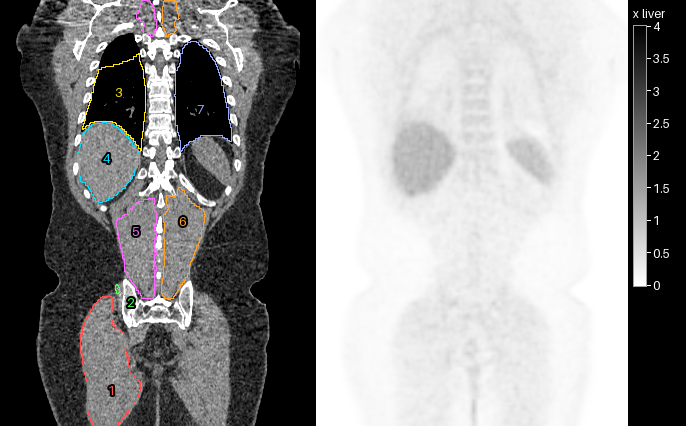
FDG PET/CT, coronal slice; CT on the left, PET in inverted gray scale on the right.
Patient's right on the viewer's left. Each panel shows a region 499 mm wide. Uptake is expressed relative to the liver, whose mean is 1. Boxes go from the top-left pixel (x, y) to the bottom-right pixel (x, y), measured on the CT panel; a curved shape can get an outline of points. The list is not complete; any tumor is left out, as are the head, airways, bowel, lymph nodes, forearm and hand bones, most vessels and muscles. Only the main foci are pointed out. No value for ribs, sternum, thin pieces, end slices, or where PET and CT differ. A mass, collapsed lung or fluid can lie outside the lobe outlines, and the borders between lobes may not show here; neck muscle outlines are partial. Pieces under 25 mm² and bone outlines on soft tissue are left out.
The plane lies in the back part of the trunk.
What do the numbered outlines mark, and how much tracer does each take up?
1: right gluteus maximus, about 0.3 x liver
2: right gluteus medius
3: lower lobe of the right lung, about 0.4 x liver
4: liver, mean uptake on this slice 1.0 times the whole liver's mean
5: right paraspinal muscles, about 0.3 x liver
6: left paraspinal muscles, about 0.3 x liver
7: lower lobe of the left lung, about 0.3 x liver
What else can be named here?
Upper lobe of the right lung: (99, 35) to (137, 68); about 0.3 x liver
Spleen: (191, 138) to (230, 185); about 0.9 x liver
Left gluteus maximus: (175, 296) to (227, 425); about 0.3 x liver
Left iliac bone: (179, 281) to (191, 325); about 0.4 x liver
Right iliac bone: (122, 278) to (135, 327); about 0.4 x liver
Sacrum: (131, 294) to (184, 328); about 0.4 x liver
Left scapula: outline (229, 0) (235, 0) (236, 2) (218, 15) (218, 21) (226, 28) (228, 43) (233, 48) (239, 48) (242, 54) (239, 71) (232, 50) (226, 43) (227, 38) (222, 26) (218, 24) (215, 16) (210, 12) (199, 12) (199, 9) (221, 9); about 0.4 x liver
Right scapula: outline (82, 0) (90, 0) (95, 4) (112, 3) (118, 0) (118, 3) (117, 5) (104, 6) (93, 18) (90, 23) (90, 34) (84, 42) (79, 59) (77, 59) (73, 52) (74, 45) (76, 41) (82, 41) (87, 36) (90, 20) (96, 11) (89, 2); about 0.4 x liver
Vertebrae (parts of 16 levels): (153, 0) to (158, 3) and (157, 12) to (159, 21) and (155, 28) to (163, 36) and (143, 34) to (176, 50) and (147, 50) to (154, 59) and (163, 50) to (170, 59) and (149, 66) to (168, 81) and (149, 82) to (170, 97) and (148, 100) to (170, 112) and (148, 114) to (170, 128) and (149, 130) to (170, 144) and (149, 148) to (154, 157) and (166, 148) to (171, 157) and (148, 161) to (175, 189) and (139, 183) to (152, 195) and (169, 184) to (174, 195) and (157, 193) to (163, 207) and (157, 217) to (161, 232) and (155, 236) to (160, 248) and (157, 272) to (159, 279); about 0.5 x liver
Right ribs: (112, 23) to (133, 31) and (135, 35) to (141, 41) and (96, 42) to (105, 52) and (140, 48) to (145, 56) and (89, 61) to (97, 69) and (144, 63) to (149, 74) and (86, 78) to (93, 85) and (147, 81) to (148, 87) and (83, 94) to (90, 103) and (77, 111) to (84, 123) and (74, 135) to (79, 145) and (143, 148) to (148, 156) and (73, 164) to (76, 175) and (138, 168) to (146, 178) and (83, 190) to (88, 198) and (100, 206) to (105, 211)
Left ribs: (191, 25) to (195, 27) and (177, 35) to (189, 41) and (204, 40) to (218, 49) and (173, 50) to (179, 56) and (216, 57) to (225, 66) and (169, 64) to (174, 72) and (222, 76) to (231, 85) and (169, 79) to (171, 87) and (227, 95) to (234, 106) and (230, 114) to (236, 125) and (171, 129) to (174, 135) and (233, 135) to (239, 145) and (173, 148) to (179, 157) and (235, 160) to (240, 170) and (179, 174) to (192, 191) and (226, 187) to (229, 195) and (199, 196) to (215, 205)